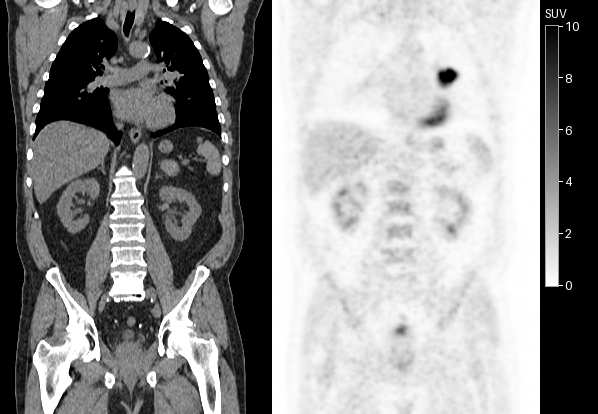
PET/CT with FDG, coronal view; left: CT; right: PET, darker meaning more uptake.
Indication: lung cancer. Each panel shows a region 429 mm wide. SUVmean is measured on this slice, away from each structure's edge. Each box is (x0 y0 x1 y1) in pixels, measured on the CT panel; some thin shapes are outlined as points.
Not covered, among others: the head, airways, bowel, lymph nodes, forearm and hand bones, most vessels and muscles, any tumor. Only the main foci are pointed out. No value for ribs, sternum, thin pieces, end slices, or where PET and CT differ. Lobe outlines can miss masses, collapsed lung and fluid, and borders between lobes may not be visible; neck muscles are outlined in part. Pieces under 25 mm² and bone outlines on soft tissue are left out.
The plane lies in the middle of the trunk.
Left adrenal at (155 174 159 177). Right adrenal at (97 161 103 173). Bladder: (123 330 133 338). The left kidney is at (159 185 200 239), mean SUV 2.4. Right kidney, (56 178 99 233), mean SUV 2.6. Liver, (31 122 109 203), mean SUV 1.9. Lower lobe of the left lung (151 71 220 138): mean SUV 0.5. The lower lobe of the right lung is at (33 66 119 145), mean SUV 0.4. The upper lobe of the left lung is at (150 21 205 98), mean SUV 0.4. The upper lobe of the right lung is at (53 19 116 76), mean SUV 0.5. Spleen (195 137 220 175) and (160 159 178 175): mean SUV 1.8. Stomach with its contents, (158 140 172 153), mean SUV 2.7. Left lobe of the thyroid: (135 0 142 25). The right lobe of the thyroid is at (120 2 127 18). Heart muscle (148 96 175 128): mean SUV 4.6. The left atrium is at (113 86 156 121), mean SUV 1.4. Left ventricle at (151 103 161 119). The aorta is at (132 142 149 177) and (130 43 147 57), mean SUV 1.4. The left iliac vein is at (146 287 160 316), mean SUV 1.2. Right iliac vein at (99 292 106 310). Portal or splenic vein: (183 159 189 164). Pulmonary artery, (99 62 152 85), mean SUV 1.2. Left gluteus medius, (202 277 224 331), mean SUV 1.4. Right gluteus medius (30 283 53 346): mean SUV 1.2. Left gluteus minimus, (191 290 208 334), mean SUV 1.2. Right gluteus minimus (44 290 66 340): mean SUV 1.2. The left iliopsoas muscle is at outline 144,208 147,210 147,214 166,253 170,268 171,286 173,288 180,287 194,268 194,278 191,286 168,312 162,310 162,303 148,269 147,238 144,231 147,215 143,211, mean SUV 1.0. Right iliopsoas muscle outline 107,210 106,224 108,227 109,254 106,273 103,277 100,291 92,303 91,310 87,312 68,293 63,279 68,285 82,294 87,293 87,262 89,261 91,247 101,219: mean SUV 1.1. The left iliac bone and acetabulum are at outline 199,264 207,268 208,274 196,288 189,303 187,317 191,325 189,329 181,329 169,336 167,334 163,339 163,347 171,350 173,355 172,357 167,357 166,353 160,355 158,351 158,335 162,318 178,304 179,300 190,289, mean SUV 1.5. Left ischiopubic ramus and ischium (147 371 156 387): mean SUV 1.1. The right iliac bone and acetabulum are at outline 54,266 58,268 60,280 67,293 70,294 70,297 93,322 99,348 98,361 95,359 85,361 84,356 92,349 92,345 89,342 87,344 80,336 68,334 67,328 70,321 68,309 56,287 46,276 48,270, mean SUV 1.4. Right ischiopubic ramus and ischium (104 373 114 387): mean SUV 1.1. Sacrum at (123 296 135 299). The left clavicle is at (167 0 176 5). Right clavicle: (88 0 92 1). Left femur (168 328 220 413): mean SUV 1.0. Right femur (33 333 88 413): mean SUV 1.0. Left humerus, (209 0 231 14), mean SUV 0.8. Right humerus (35 0 59 8): mean SUV 0.8. Right scapula: (48 7 53 12). Vertebrae (parts of six levels) (115 167 131 175) and (111 178 139 196) and (110 200 143 218) and (110 223 144 243) and (111 245 145 265) and (108 272 145 295): mean SUV 2.2. Right ribs at (85 13 96 18) and (68 22 77 29) and (59 36 65 44) and (50 54 55 61) and (43 73 48 80) and (38 90 42 96) and (33 103 39 111) and (30 124 35 134) and (27 148 31 160) and (26 178 30 184) and (35 212 37 216). Left ribs at (162 17 172 23) and (181 26 190 33) and (194 41 199 48) and (203 60 208 68) and (209 79 214 87) and (214 97 219 104) and (218 114 222 123) and (221 133 227 141) and (223 155 227 164) and (223 184 227 190).
On PET there is increased uptake at (176 227 182 231), in or next to the left kidney (SUV up to 5.4 here). On PET there is increased uptake at (67 189 73 194), in or next to the right kidney (SUV up to 4.9 here).
A focus of increased uptake lies in the left lung field, in or next to the upper lobe of the left lung, at (164 67 186 87); peak above the display maximum of SUV 10.